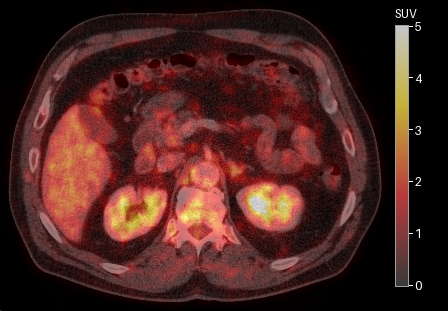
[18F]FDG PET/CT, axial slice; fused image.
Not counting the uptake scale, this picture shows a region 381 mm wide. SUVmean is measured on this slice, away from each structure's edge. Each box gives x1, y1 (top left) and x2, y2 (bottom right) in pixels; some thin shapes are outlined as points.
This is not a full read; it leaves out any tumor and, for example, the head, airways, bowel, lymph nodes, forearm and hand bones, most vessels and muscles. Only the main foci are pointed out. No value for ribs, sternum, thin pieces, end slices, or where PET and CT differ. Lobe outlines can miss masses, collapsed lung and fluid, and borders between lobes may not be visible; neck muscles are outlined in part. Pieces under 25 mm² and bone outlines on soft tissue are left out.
Abdominal level.
[{"structure": "left adrenal gland", "location": "x1=227 y1=159 x2=252 y2=178"}, {"structure": "gallbladder", "location": "x1=78 y1=104 x2=118 y2=143", "uptake": "SUVmean about 1.4"}, {"structure": "left kidney", "location": "x1=236 y1=183 x2=301 y2=231", "uptake": "SUVmean about 3.1"}, {"structure": "right kidney", "location": "x1=104 y1=187 x2=166 y2=240", "uptake": "SUVmean about 2.7"}, {"structure": "liver", "location": "x1=41 y1=104 x2=112 y2=242", "uptake": "SUVmean about 2.1"}, {"structure": "pancreas", "location": "x1=156 y1=110 x2=195 y2=145", "uptake": "SUVmean about 1.3"}, {"structure": "stomach", "location": "x1=142 y1=90 x2=186 y2=120", "uptake": "SUVmean about 0.9"}, {"structure": "aorta", "location": "x1=190 y1=161 x2=218 y2=188", "uptake": "SUVmean about 1.7"}, {"structure": "inferior vena cava", "location": "x1=156 y1=152 x2=181 y2=171", "uptake": "SUVmean about 1.5"}, {"structure": "portal and splenic vein", "location": "x1=178 y1=119 x2=221 y2=138"}, {"structure": "left deep back muscles", "location": "x1=202 y1=247 x2=268 y2=285", "uptake": "SUVmean about 0.8"}, {"structure": "right deep back muscles", "location": "x1=130 y1=247 x2=192 y2=286", "uptake": "SUVmean about 0.8"}, {"structure": "vertebra", "location": "x1=172 y1=189 x2=224 y2=252", "uptake": "SUVmean about 2.5"}, {"structure": "right ribs", "location": "x1=33 y1=104 x2=47 y2=128 and x1=28 y1=149 x2=37 y2=172 and x1=41 y1=213 x2=61 y2=242 and x1=165 y1=221 x2=176 y2=238 and x1=104 y1=264 x2=128 y2=272"}, {"structure": "left ribs", "location": "x1=326 y1=103 x2=337 y2=112 and x1=342 y1=132 x2=354 y2=155 and x1=339 y1=193 x2=354 y2=225 and x1=224 y1=226 x2=238 y2=243 and x1=270 y1=258 x2=297 y2=269"}]
Increased uptake in or close to the left kidney lies at x1=249 y1=195 x2=268 y2=216 and x1=280 y1=200 x2=285 y2=214; brightest of these: peak over SUV 5, where the scale ends.